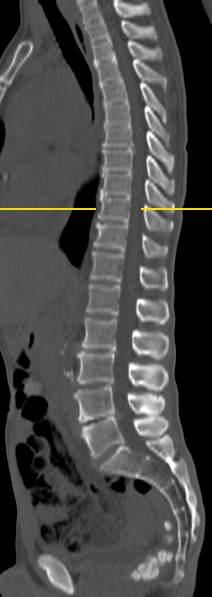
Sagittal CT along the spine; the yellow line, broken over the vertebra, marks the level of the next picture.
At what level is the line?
Level: T10.
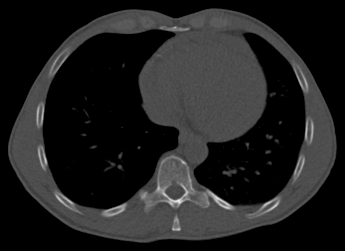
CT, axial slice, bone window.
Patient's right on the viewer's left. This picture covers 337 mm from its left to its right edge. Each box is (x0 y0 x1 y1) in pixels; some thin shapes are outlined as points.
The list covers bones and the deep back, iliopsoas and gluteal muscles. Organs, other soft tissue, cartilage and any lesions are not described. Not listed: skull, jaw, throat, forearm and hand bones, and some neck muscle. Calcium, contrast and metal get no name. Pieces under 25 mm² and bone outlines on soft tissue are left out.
The part of T9 is at (172 216 180 231). T10 at (143 156 209 211). Left rib 6: (294 64 308 92). Left rib 7: (305 118 313 144). The left rib 8 is at (292 156 304 183). Left rib 9: (246 198 279 218). The left rib 10 is at (203 190 234 209). Right rib 6: (48 50 68 77). Right rib 7: (37 104 44 127). Right rib 8: (38 145 47 170). Right rib 9: (55 191 82 214). The right rib 10 is at (103 202 127 216) and (139 191 147 199). Sternum at (164 26 186 30). The left paraspinal muscles are at (182 205 233 230). Right paraspinal muscles: (117 207 170 230).